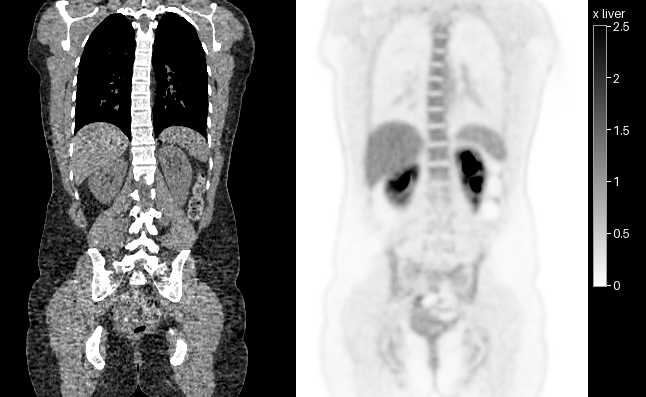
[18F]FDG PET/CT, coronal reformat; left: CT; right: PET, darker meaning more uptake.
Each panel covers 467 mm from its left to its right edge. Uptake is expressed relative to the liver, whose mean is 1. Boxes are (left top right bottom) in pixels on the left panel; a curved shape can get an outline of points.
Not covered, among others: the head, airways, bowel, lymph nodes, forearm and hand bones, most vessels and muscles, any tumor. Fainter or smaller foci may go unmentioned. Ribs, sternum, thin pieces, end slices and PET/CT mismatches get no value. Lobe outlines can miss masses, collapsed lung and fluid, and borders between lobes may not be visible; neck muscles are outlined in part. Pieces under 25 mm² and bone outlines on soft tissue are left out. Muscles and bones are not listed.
The plane lies in the back part of the trunk.
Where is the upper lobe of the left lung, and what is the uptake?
At (154 15 206 75); about 0.2 x liver.
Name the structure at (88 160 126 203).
Right kidney, about 1.7 x liver.
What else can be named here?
Left kidney: (160 146 191 204); above the display maximum of 2.5 x liver
Upper lobe of the right lung: (77 15 134 80); about 0.2 x liver
Lower lobe of the left lung: (153 50 207 138); about 0.3 x liver
Liver: (73 123 126 185); mean uptake on this slice 1.1 times the whole liver's mean
Spleen: (160 127 208 162); about 0.8 x liver
Lower lobe of the right lung: (74 50 133 138); about 0.2 x liver
On PET there is increased uptake at (163 151 186 192), in or next to the left kidney (peak above the display maximum of 2.5 x liver). On PET there is increased uptake at (93 168 119 191), in or next to the right kidney (peak above the display maximum of 2.5 x liver).